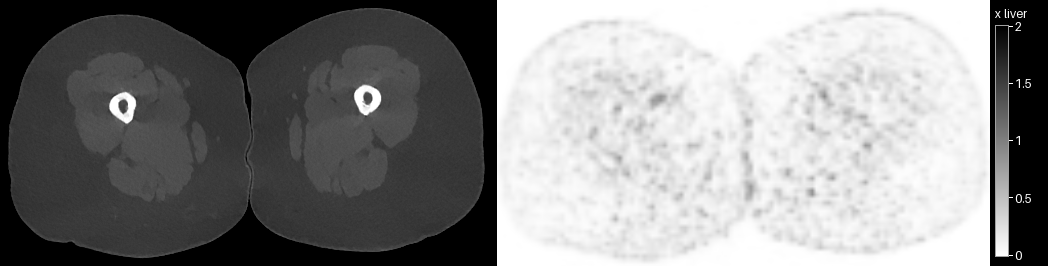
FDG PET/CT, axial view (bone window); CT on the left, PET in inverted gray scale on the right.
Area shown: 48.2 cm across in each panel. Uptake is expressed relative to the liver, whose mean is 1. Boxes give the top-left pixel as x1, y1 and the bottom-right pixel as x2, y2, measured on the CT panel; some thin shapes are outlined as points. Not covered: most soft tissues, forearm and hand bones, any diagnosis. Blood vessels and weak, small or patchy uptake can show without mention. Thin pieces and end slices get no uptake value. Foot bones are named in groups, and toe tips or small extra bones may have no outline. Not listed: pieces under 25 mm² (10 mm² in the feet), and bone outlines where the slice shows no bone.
Thighs.
Outlined structures:
- Left femur: x1=355 y1=83 x2=381 y2=114; about 0.2 x liver
- Right femur: x1=109 y1=89 x2=135 y2=123; about 0.3 x liver